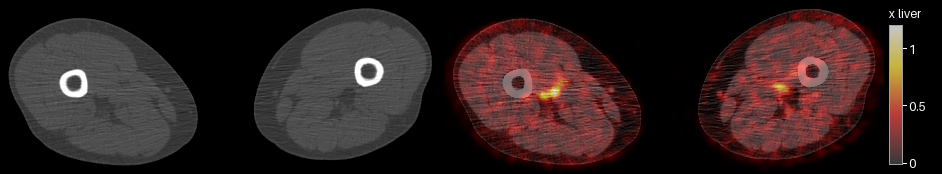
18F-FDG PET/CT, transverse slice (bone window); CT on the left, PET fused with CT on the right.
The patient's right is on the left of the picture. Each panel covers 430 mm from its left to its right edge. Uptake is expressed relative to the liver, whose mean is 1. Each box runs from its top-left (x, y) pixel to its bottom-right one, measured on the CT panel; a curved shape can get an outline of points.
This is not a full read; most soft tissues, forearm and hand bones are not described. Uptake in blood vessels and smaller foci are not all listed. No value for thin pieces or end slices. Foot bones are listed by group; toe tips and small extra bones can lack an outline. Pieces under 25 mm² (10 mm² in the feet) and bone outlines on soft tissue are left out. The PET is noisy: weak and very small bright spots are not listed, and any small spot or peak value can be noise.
The slice passes through the thighs.
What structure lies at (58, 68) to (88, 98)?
Right femur, mean uptake 0.1 times the liver's.
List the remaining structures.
Left femur: (353, 56) to (384, 87); mean uptake 0.2 times the liver's